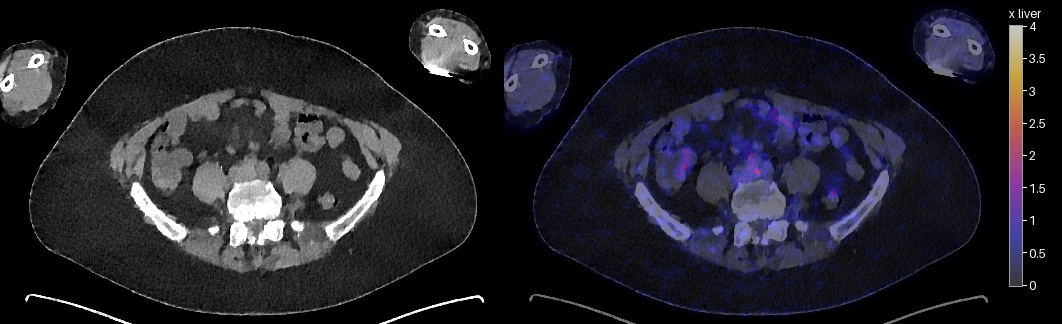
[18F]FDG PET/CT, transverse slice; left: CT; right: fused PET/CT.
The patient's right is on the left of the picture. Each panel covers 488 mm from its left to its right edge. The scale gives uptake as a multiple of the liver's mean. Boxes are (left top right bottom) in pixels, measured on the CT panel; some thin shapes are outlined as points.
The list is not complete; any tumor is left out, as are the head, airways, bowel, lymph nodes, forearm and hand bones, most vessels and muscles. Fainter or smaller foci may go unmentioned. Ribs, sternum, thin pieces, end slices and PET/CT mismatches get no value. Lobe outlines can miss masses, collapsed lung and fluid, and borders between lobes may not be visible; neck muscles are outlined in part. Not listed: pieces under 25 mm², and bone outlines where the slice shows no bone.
Level of the iliac crests.
| Structure | Location | Uptake |
|---|---|---|
| left common iliac artery | (257 162 268 175) | - |
| right common iliac artery | (243 156 256 168) | - |
| left common iliac vein | (246 169 265 178) | - |
| right common iliac vein | (229 165 245 181) | - |
| left deep back muscles | (264 234 323 267) | mean uptake 0.2 times the liver's |
| right deep back muscles | (189 237 253 270) | mean uptake 0.3 times the liver's |
| left psoas | (280 159 313 196) | mean uptake 0.2 times the liver's |
| right psoas | (194 163 225 202) | mean uptake 0.1 times the liver's |
| left ilium | outline 382,168 386,181 377,200 340,238 330,240 325,228 358,204 376,171 | mean uptake 0.4 times the liver's |
| right ilium | outline 135,181 166,218 186,231 185,240 175,241 167,237 135,203 127,192 | mean uptake 0.5 times the liver's |
| sacrum | (230 216 246 237) and (265 216 286 230) and (288 221 301 230) and (212 227 218 232) | - |
| vertebra | (227 181 281 213) | mean uptake 0.2 times the liver's |